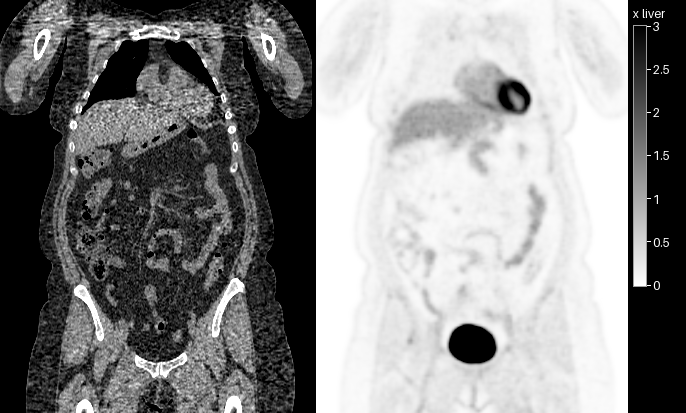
[18F]FDG PET/CT, coronal view; CT on the left, PET in inverted gray scale on the right.
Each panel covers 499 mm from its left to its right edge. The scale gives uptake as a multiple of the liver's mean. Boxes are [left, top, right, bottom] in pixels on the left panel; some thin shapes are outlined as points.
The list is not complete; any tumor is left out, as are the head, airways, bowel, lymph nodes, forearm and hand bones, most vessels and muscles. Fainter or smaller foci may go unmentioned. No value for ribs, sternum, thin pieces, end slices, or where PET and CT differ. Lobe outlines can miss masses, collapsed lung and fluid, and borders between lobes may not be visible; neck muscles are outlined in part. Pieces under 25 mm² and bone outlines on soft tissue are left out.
The plane lies in the front part of the trunk.
On this slice:
- Liver: [74, 100, 178, 156]; here 1.0 times the whole liver's mean
- Middle lobe of the right lung: [82, 70, 139, 112]; about 0.2 x liver
- Upper lobe of the left lung: outline 169,42 175,45 187,44 191,48 209,75 218,96 215,96 204,82 198,80 193,74 182,68 179,63 175,63 171,59 166,50 166,44; about 0.2 x liver
- Upper lobe of the right lung: [104, 41, 146, 72]; about 0.2 x liver
- Stomach with its contents: outline 179,120 186,124 185,128 170,140 149,148 139,156 122,156 122,148 141,141 148,141 159,130 163,130 169,124; about 0.5 x liver
- Heart muscle: [180, 82, 212, 115]; about 2.8 x liver
- Right atrium: [136, 66, 156, 93]; about 0.7 x liver
- Left ventricle: [188, 89, 207, 110]; about 1.7 x liver
- Right ventricle: [149, 67, 192, 115]; about 1.1 x liver
- Left external iliac artery: [190, 312, 195, 323]
- Right external iliac artery: [119, 319, 123, 330]
- Left external iliac vein: [188, 319, 194, 336]
- Right external iliac or femoral vein: [120, 325, 128, 345]
- Left gluteus medius: [230, 293, 248, 348]; about 0.3 x liver
- Right gluteus medius: [61, 308, 79, 350]; about 0.3 x liver
- Left gluteus minimus: [221, 303, 235, 349]; about 0.3 x liver
- Right gluteus minimus: [79, 300, 91, 337]; about 0.3 x liver
- Left iliopsoas muscle: [194, 287, 224, 380]; about 0.3 x liver
- Right iliopsoas muscle: [94, 306, 120, 380]; about 0.3 x liver
- Left iliac bone: outline 232,278 236,278 243,284 242,290 241,292 233,293 229,297 220,316 217,336 212,336 214,315; about 0.5 x liver
- Left pubis: [160, 353, 185, 377]; about 0.6 x liver
- Right iliac bone: outline 79,284 85,287 95,308 102,328 103,336 101,340 97,339 91,310 74,293 75,287; about 0.5 x liver
- Right pubis: [135, 356, 157, 377]; about 0.5 x liver
- Left femur: [224, 395, 241, 412]; about 0.3 x liver
- Right femur: [76, 398, 92, 412]; about 0.2 x liver
- Left humerus: [261, 34, 274, 61]; about 0.3 x liver
- Right humerus: [34, 28, 49, 59]; about 0.2 x liver
- Sternum: [135, 25, 170, 39]
- Right ribs: [116, 42, 120, 47] and [104, 60, 107, 68] and [93, 76, 97, 82] and [83, 92, 89, 97] and [76, 105, 81, 112] and [70, 122, 76, 128] and [69, 142, 73, 151] and [70, 167, 73, 172]
- Left ribs: [188, 41, 193, 46] and [200, 59, 205, 66] and [212, 78, 217, 84] and [220, 94, 224, 102] and [225, 111, 229, 118] and [228, 126, 234, 132] and [232, 142, 236, 151] and [230, 163, 236, 170]
Further areas of uptake in the abdomen or pelvis: [132, 324, 179, 362]; peak above the display maximum of 3 x liver.